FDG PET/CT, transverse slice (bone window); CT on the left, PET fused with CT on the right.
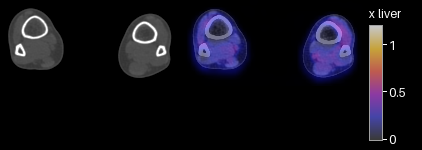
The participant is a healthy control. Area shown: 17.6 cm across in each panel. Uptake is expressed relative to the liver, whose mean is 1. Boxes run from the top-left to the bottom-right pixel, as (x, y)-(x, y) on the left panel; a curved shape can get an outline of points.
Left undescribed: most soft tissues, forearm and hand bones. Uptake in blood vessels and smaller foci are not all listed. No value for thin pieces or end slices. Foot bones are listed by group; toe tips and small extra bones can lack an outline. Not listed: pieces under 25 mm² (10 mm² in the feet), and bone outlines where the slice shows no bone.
Lower legs.
Structures:
Left fibula: (155, 45)-(166, 56)
Right fibula: (15, 43)-(25, 56)
Left tibia: (132, 21)-(157, 44); mean uptake 0.1 times the liver's
Right tibia: (21, 15)-(48, 39); mean uptake 0.1 times the liver's